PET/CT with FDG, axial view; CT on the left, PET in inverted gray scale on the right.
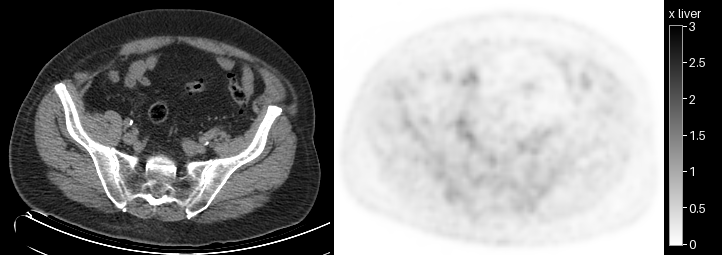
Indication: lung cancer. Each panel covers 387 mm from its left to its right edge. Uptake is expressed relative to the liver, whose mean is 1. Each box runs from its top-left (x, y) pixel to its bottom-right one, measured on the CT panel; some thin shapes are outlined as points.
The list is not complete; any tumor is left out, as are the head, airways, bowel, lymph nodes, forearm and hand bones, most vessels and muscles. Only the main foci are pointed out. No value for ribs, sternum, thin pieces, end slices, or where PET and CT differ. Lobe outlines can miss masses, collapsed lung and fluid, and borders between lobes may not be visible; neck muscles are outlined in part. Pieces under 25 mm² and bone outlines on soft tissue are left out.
Pelvic level.
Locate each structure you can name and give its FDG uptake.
Outlined structures:
Left iliac artery: (201, 128) to (217, 144)
Right iliac artery: (124, 118) to (132, 127)
Left iliac vein: (185, 140) to (205, 153)
Right iliac vein: (123, 133) to (135, 144)
Left deep back muscles: (159, 205) to (182, 220); mean uptake 0.4 times the liver's
Right deep back muscles: (129, 200) to (149, 216); mean uptake 0.5 times the liver's
Left gluteus maximus: (201, 196) to (265, 221); mean uptake 0.3 times the liver's
Right gluteus maximus: outline (52, 172) (104, 198) (109, 205) (108, 209) (99, 210) (67, 195) (49, 180) (48, 174); mean uptake 0.3 times the liver's
Left gluteus medius: outline (285, 128) (292, 135) (294, 147) (284, 178) (269, 187) (219, 199) (219, 192) (234, 176) (258, 165) (274, 151) (277, 139); mean uptake 0.3 times the liver's
Right gluteus medius: outline (43, 103) (49, 105) (54, 127) (64, 145) (86, 160) (95, 171) (98, 180) (95, 186) (87, 185) (69, 173) (53, 167) (40, 155) (35, 139) (35, 124) (38, 109); mean uptake 0.4 times the liver's
Left gluteus minimus: outline (275, 120) (280, 121) (281, 130) (271, 150) (258, 161) (247, 164) (262, 151)
Right gluteus minimus: outline (54, 96) (60, 104) (67, 129) (82, 151) (62, 137) (51, 104)
Left iliopsoas: (213, 110) to (265, 157); mean uptake 0.3 times the liver's
Right iliopsoas: (74, 98) to (122, 145); mean uptake 0.5 times the liver's
Left ilium: outline (270, 106) (279, 108) (280, 113) (269, 127) (262, 150) (236, 168) (208, 205) (188, 218) (186, 209) (203, 186) (210, 163) (236, 156) (246, 150) (257, 136); mean uptake 0.6 times the liver's
Right ilium: outline (60, 83) (65, 87) (82, 129) (112, 153) (125, 210) (118, 207) (107, 195) (91, 155) (70, 134) (64, 106) (55, 90); mean uptake 0.7 times the liver's
Sacrum: (113, 152) to (208, 205); mean uptake 0.6 times the liver's